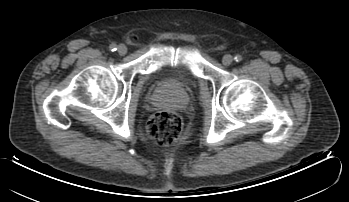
Transverse CT slice, soft-tissue window.
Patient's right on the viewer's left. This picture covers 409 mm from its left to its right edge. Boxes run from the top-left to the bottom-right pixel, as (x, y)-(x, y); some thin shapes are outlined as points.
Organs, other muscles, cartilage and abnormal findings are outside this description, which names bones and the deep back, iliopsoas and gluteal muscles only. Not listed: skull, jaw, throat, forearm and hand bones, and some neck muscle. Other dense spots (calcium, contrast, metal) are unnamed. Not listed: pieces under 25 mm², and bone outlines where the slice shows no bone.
The slice passes through the pelvis.
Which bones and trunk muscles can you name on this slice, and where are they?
[{"structure": "left hip bone", "location": "outline (178, 49) (194, 51) (213, 66) (236, 76) (234, 83) (221, 89) (218, 103) (241, 120) (243, 126) (227, 132) (216, 142) (207, 142) (212, 120) (212, 87) (208, 80) (194, 72) (194, 65) (188, 58) (185, 62) (175, 63)"}, {"structure": "right hip bone", "location": "outline (152, 48) (172, 51) (172, 59) (150, 72) (139, 74) (131, 82) (127, 108) (129, 135) (124, 137) (92, 110) (105, 107) (123, 92) (123, 83) (110, 66) (131, 62)"}, {"structure": "left femur", "location": "(223, 79)-(290, 142)"}, {"structure": "right femur", "location": "(43, 65)-(117, 128)"}, {"structure": "left gluteus maximus", "location": "(185, 143)-(283, 175)"}, {"structure": "right gluteus maximus", "location": "(42, 126)-(149, 176)"}, {"structure": "left iliopsoas", "location": "(240, 59)-(270, 81)"}, {"structure": "right iliopsoas", "location": "(77, 48)-(103, 61)"}]